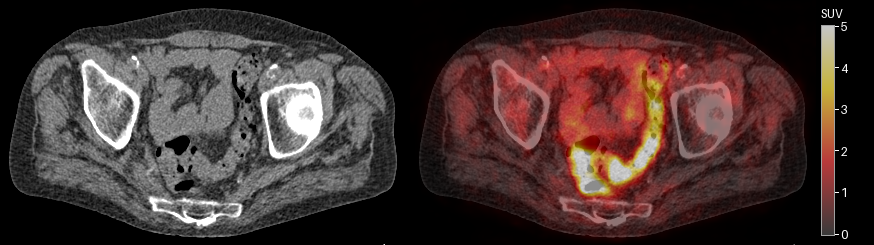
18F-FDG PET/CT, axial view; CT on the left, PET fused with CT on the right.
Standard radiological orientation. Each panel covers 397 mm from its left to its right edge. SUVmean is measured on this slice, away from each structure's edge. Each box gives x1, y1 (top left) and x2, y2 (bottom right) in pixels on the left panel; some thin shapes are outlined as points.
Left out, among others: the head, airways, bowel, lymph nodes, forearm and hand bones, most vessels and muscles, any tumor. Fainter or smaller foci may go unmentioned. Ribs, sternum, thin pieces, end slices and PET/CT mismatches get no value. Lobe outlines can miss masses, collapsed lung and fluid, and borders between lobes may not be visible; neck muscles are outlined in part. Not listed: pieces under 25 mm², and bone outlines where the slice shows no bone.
Pelvic level.
[{"structure": "left external iliac or femoral artery", "location": "x1=268 y1=63 x2=281 y2=76"}, {"structure": "right external iliac artery", "location": "x1=128 y1=56 x2=139 y2=69"}, {"structure": "left external iliac or femoral vein", "location": "x1=258 y1=71 x2=270 y2=89"}, {"structure": "right external iliac vein", "location": "x1=137 y1=66 x2=148 y2=85"}, {"structure": "left gluteus maximus", "location": "outline 360,163 367,175 358,186 314,193 259,218 246,215 252,203 263,194 300,174 338,170", "uptake": "mean SUV 0.3"}, {"structure": "right gluteus maximus", "location": "outline 45,153 80,160 105,171 141,197 150,208 150,215 140,218 113,199 49,181 38,172 38,159", "uptake": "mean SUV 0.4"}, {"structure": "left gluteus medius", "location": "x1=323 y1=105 x2=368 y2=164", "uptake": "mean SUV 0.6"}, {"structure": "right gluteus medius", "location": "x1=38 y1=83 x2=80 y2=153", "uptake": "mean SUV 0.7"}, {"structure": "left gluteus minimus", "location": "outline 346,86 353,93 350,115 338,132 319,149 308,152 312,142 339,109", "uptake": "mean SUV 0.7"}, {"structure": "right gluteus minimus", "location": "outline 60,65 67,66 74,98 99,136 97,141 80,129 58,93 55,74", "uptake": "mean SUV 0.6"}, {"structure": "left iliopsoas muscle", "location": "x1=274 y1=60 x2=328 y2=82", "uptake": "mean SUV 0.9"}, {"structure": "right iliopsoas muscle", "location": "x1=77 y1=46 x2=136 y2=87", "uptake": "mean SUV 0.9"}, {"structure": "left iliac bone and acetabulum", "location": "x1=260 y1=82 x2=322 y2=158", "uptake": "mean SUV 0.6"}, {"structure": "right iliac bone", "location": "x1=81 y1=60 x2=139 y2=149", "uptake": "mean SUV 1.0"}, {"structure": "sacrum", "location": "x1=149 y1=197 x2=241 y2=226", "uptake": "mean SUV 0.7"}]
There is also increased uptake at x1=199 y1=136 x2=247 y2=182, x1=163 y1=149 x2=196 y2=193 and x1=240 y1=100 x2=251 y2=110 (brightest of these: peak above the display maximum of SUV 5).